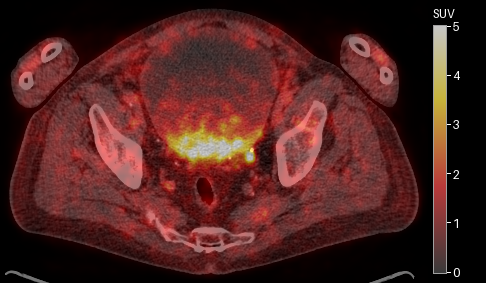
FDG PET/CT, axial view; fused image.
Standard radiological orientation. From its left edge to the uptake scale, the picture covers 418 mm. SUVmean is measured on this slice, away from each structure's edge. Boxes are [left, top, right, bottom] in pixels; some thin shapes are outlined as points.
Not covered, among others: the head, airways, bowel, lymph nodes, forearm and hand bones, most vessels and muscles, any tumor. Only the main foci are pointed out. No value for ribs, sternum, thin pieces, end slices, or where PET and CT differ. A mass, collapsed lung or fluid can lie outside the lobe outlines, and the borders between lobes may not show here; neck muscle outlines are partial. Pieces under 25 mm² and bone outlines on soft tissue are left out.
Pelvis.
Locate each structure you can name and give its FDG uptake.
[{"structure": "urinary bladder", "location": "[139, 30, 277, 158]", "uptake": "peak above SUV 5, the top of the scale"}, {"structure": "left external iliac artery", "location": "[278, 90, 292, 104]"}, {"structure": "right external iliac artery", "location": "[122, 90, 137, 106]"}, {"structure": "left external iliac vein", "location": "[272, 102, 282, 121]"}, {"structure": "right external iliac vein", "location": "[135, 104, 145, 126]"}, {"structure": "left gluteus maximus", "location": "outline 383,179 382,197 372,206 316,221 269,246 256,246 259,236 296,208 333,196 359,193", "uptake": "SUVmean 0.8"}, {"structure": "right gluteus maximus", "location": "outline 42,185 61,196 118,208 151,227 166,242 166,247 155,249 115,227 49,211 39,201", "uptake": "SUVmean 0.8"}, {"structure": "left gluteus medius", "location": "[303, 113, 383, 198]", "uptake": "SUVmean 0.9"}, {"structure": "right gluteus medius", "location": "[41, 116, 121, 201]", "uptake": "SUVmean 1.0"}, {"structure": "left gluteus minimus", "location": "[310, 105, 346, 178]", "uptake": "SUVmean 0.9"}, {"structure": "right gluteus minimus", "location": "outline 70,105 80,107 89,141 111,170 114,180 96,174 73,149 67,120", "uptake": "SUVmean 1.0"}, {"structure": "left iliopsoas", "location": "[276, 79, 332, 130]", "uptake": "SUVmean 0.9"}, {"structure": "right iliopsoas", "location": "[84, 85, 138, 138]", "uptake": "SUVmean 1.0"}, {"structure": "left ilium", "location": "[276, 101, 326, 186]", "uptake": "SUVmean 1.2"}, {"structure": "right ilium", "location": "[89, 104, 142, 187]", "uptake": "SUVmean 1.3"}, {"structure": "sacrum", "location": "[156, 219, 254, 252]", "uptake": "SUVmean 1.0"}]
Increased uptake in or close to the urinary bladder lies at [178, 136, 243, 159] and [246, 151, 253, 160]; highest among them: peak above SUV 5, the top of the scale.